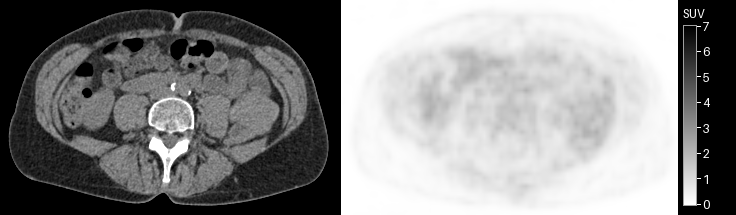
FDG PET/CT, transverse slice; CT on the left, PET in inverted gray scale on the right.
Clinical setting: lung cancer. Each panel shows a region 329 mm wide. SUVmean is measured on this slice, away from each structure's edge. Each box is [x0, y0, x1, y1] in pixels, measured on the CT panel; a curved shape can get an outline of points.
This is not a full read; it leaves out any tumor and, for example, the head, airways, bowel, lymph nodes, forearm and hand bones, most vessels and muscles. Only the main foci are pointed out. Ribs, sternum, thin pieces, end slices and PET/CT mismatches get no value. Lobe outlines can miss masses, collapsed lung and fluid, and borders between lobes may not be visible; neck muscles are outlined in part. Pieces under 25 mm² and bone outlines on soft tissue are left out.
Abdominal level.
[{"structure": "right kidney", "location": "[86, 100, 110, 127]", "uptake": "SUVmean about 1.6"}, {"structure": "right common iliac artery", "location": "[171, 83, 176, 90]"}, {"structure": "left deep back muscles", "location": "[174, 151, 228, 193]", "uptake": "SUVmean about 0.8"}, {"structure": "right deep back muscles", "location": "[102, 148, 161, 192]", "uptake": "SUVmean about 0.7"}, {"structure": "left psoas", "location": "[200, 96, 227, 135]", "uptake": "SUVmean about 1.2"}, {"structure": "right psoas", "location": "[114, 94, 145, 130]", "uptake": "SUVmean about 1.1"}, {"structure": "vertebra", "location": "[148, 97, 193, 133] and outline 153,139 159,140 166,149 172,149 180,142 187,143 185,151 170,165 168,181 165,182 162,159 155,150 149,148 149,142", "uptake": "SUVmean about 1.4"}]